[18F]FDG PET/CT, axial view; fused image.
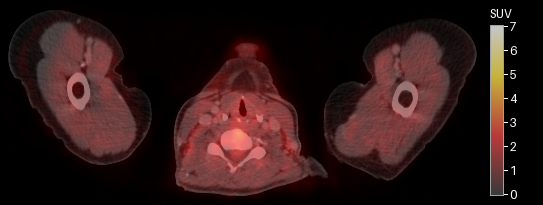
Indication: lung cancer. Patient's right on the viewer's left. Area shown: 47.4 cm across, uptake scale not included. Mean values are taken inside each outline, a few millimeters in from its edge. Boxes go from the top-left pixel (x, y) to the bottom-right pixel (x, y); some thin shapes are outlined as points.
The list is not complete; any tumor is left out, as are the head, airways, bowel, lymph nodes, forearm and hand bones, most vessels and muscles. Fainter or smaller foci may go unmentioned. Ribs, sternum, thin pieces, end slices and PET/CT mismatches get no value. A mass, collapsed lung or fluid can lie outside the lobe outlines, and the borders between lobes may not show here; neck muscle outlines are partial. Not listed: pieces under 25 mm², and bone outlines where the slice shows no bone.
Middle of the neck.
[{"structure": "left humerus", "location": "(392, 81) to (417, 118)", "uptake": "SUVmean about 0.8"}, {"structure": "right humerus", "location": "(67, 72) to (89, 109)", "uptake": "SUVmean about 1.0"}, {"structure": "cervical vertebrae (parts of two levels)", "location": "(223, 129) to (250, 148) and (222, 136) to (228, 147) and (208, 143) to (222, 155) and (251, 146) to (264, 155) and (228, 151) to (264, 172)", "uptake": "SUVmean about 2.9"}]